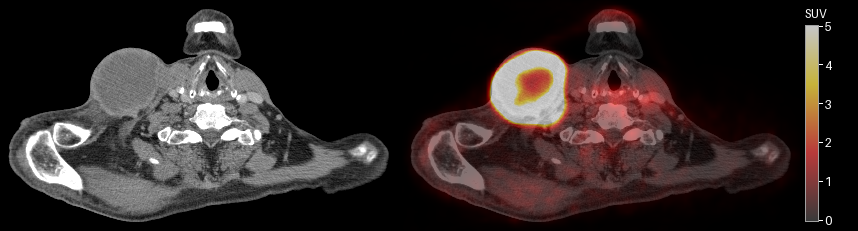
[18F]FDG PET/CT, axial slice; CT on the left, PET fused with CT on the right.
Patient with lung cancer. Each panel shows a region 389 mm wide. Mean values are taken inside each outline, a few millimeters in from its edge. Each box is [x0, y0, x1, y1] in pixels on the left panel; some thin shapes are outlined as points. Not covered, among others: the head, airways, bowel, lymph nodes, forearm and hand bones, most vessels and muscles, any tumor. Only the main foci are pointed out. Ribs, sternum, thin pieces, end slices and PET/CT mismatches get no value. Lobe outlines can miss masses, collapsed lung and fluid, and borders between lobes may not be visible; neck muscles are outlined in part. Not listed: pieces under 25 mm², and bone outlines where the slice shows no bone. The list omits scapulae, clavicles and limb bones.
Level of the lower cervical spine.
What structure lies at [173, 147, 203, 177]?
Right paraspinal muscles (part), mean SUV 0.6.
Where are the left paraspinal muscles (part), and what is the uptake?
At [217, 144, 246, 175]; mean SUV 0.4.
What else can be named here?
Right rib: [157, 127, 171, 140]
Vertebrae (parts of two levels): [190, 104, 246, 128] and [222, 129, 253, 145] and [168, 130, 201, 143]; mean SUV 0.8
Left rib: [253, 131, 259, 139]
An area of increased uptake lies at the level of the lower neck, far right of the midline, covering [87, 50, 165, 126]; peak above the display maximum of SUV 5.